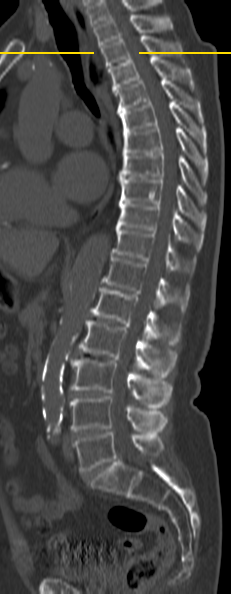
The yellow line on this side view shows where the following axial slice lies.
Level: T3.
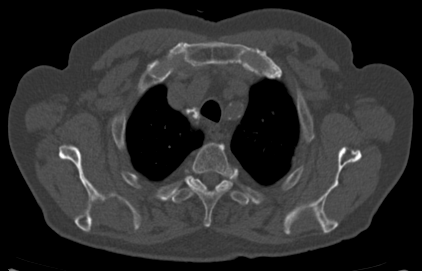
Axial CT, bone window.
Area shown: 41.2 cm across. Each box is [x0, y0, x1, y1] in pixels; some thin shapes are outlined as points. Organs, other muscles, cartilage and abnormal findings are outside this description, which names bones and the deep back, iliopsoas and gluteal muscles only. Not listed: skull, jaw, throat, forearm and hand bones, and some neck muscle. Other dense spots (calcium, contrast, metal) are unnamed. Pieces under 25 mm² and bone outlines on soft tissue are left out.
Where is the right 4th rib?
At [156, 182, 180, 200] and [184, 170, 188, 181].
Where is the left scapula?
Outline 344,146 358,150 361,157 341,169 338,185 325,200 324,211 337,225 325,232 305,210 292,223 290,232 286,232 285,216 297,203 316,200 333,182 338,151.
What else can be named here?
Sternum: [184, 42, 244, 65]
Left 4th rib: [239, 184, 261, 203] and [229, 174, 237, 183]
Part of T4: outline 191,177 200,180 206,189 193,187 190,190 192,195 181,201 173,201 171,197 177,190 190,187 188,182 and [231, 191, 247, 204] and [216, 180, 230, 187]
Right 1st rib: [139, 68, 158, 93]
Right deep back muscles: [167, 199, 201, 224]
Right 3rd rib: [122, 173, 140, 187]
Right scapula: outline 62,144 79,149 84,174 99,191 105,195 115,191 129,202 139,217 136,227 130,208 116,196 93,203 89,230 76,224 76,216 88,204 88,194 76,166 59,157
Left 1st rib: [273, 72, 281, 78]
T3 vertebra: [193, 144, 230, 175] and outline 193,188 208,191 229,188 213,205 209,226 204,224 204,204
Left 3rd rib: [282, 167, 301, 189]
Right 2nd rib: [113, 114, 124, 149]
Left deep back muscles: [214, 201, 249, 226]
Left 2nd rib: [298, 93, 313, 141]